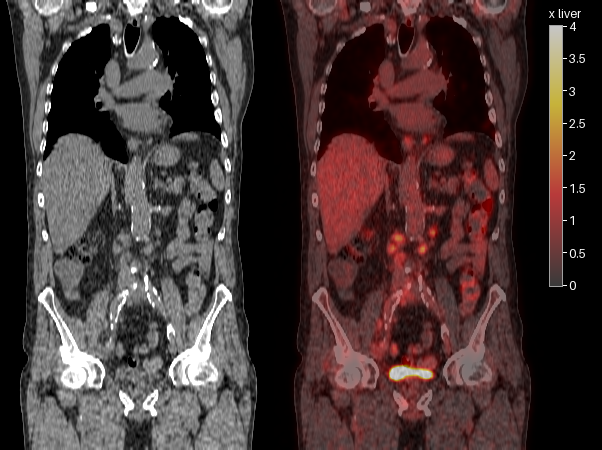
[18F]FDG PET/CT, coronal reformat; left: CT; right: fused PET/CT.
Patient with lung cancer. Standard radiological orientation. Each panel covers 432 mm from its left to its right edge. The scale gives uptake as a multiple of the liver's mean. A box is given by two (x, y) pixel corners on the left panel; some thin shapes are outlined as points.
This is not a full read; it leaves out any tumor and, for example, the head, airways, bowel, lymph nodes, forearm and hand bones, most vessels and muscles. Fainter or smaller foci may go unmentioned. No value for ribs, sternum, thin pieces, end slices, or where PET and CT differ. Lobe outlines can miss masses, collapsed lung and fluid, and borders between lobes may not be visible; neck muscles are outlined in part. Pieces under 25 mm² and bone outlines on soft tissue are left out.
The plane lies in the middle of the trunk.
Left adrenal gland at (153, 175)-(168, 190). Urinary bladder, (116, 369)-(159, 380), peak over 4 x liver, where the scale ends. Liver (42, 134)-(112, 252): mean uptake on this slice 1.1 times the whole liver's mean. Left lower lobe (170, 106)-(219, 136): mean uptake 0.2 times the liver's. The right lower lobe is at (44, 116)-(126, 161), mean uptake 0.3 times the liver's. Right middle lobe (48, 91)-(108, 121): mean uptake 0.3 times the liver's. Left upper lobe (153, 19)-(212, 121): mean uptake 0.2 times the liver's. The right upper lobe is at (52, 25)-(109, 93), mean uptake 0.2 times the liver's. The pancreas is at (168, 178)-(185, 193), mean uptake 0.7 times the liver's. The spleen is at (209, 159)-(224, 190) and (178, 131)-(198, 140), mean uptake 0.8 times the liver's. Stomach (152, 144)-(179, 165): mean uptake 0.8 times the liver's. The left atrium is at (118, 103)-(156, 130), mean uptake 0.7 times the liver's. The aorta is at (127, 150)-(150, 236) and (130, 47)-(158, 68), mean uptake 0.8 times the liver's. The left iliac artery is at outline (145, 275) (162, 303) (164, 315) (158, 308) (154, 308) (151, 305) (146, 296) and (167, 328)-(173, 340), mean uptake 0.7 times the liver's. Right iliac artery (110, 291)-(127, 327) and (105, 341)-(112, 352): mean uptake 0.8 times the liver's. The left common iliac vein is at (132, 284)-(145, 299). Left iliac vein: (168, 341)-(175, 355). Right common iliac vein at (118, 278)-(126, 293). Right iliac vein: (97, 347)-(105, 358). The inferior vena cava is at (122, 234)-(128, 240) and (113, 247)-(119, 252) and (120, 259)-(125, 265) and (110, 178)-(113, 193). Portal and splenic vein: (165, 178)-(172, 183). The pulmonary artery is at (113, 72)-(162, 96), mean uptake 0.7 times the liver's. Left gluteus medius (223, 303)-(242, 365): mean uptake 0.3 times the liver's. Right gluteus medius, (31, 312)-(46, 371), mean uptake 0.4 times the liver's. Left gluteus minimus, (213, 316)-(229, 368), mean uptake 0.3 times the liver's. Right gluteus minimus (46, 312)-(58, 361): mean uptake 0.4 times the liver's. The left iliopsoas is at (164, 281)-(213, 349) and (202, 387)-(215, 405), mean uptake 0.3 times the liver's. Right iliopsoas, (56, 291)-(107, 355) and (59, 391)-(74, 408), mean uptake 0.4 times the liver's. Left hip bone around the acetabulum, outline (220, 284) (223, 284) (226, 290) (229, 291) (231, 299) (227, 299) (220, 306) (213, 319) (208, 341) (210, 352) (206, 358) (195, 358) (191, 362) (185, 383) (173, 383) (169, 377) (169, 369) (173, 359) (176, 359) (185, 350) (191, 350) (195, 346) (201, 328) (212, 311) (217, 287), mean uptake 0.4 times the liver's. Left pubic bone: (143, 391)-(157, 415). Right hip bone around the acetabulum, outline (45, 287) (50, 287) (56, 311) (68, 328) (79, 352) (86, 353) (87, 356) (93, 356) (94, 359) (99, 359) (101, 362) (105, 378) (101, 386) (90, 386) (87, 383) (86, 375) (82, 371) (79, 371) (78, 368) (71, 368) (66, 361) (63, 361) (61, 355) (63, 344) (59, 328) (46, 306) (38, 299), mean uptake 0.5 times the liver's. Right pubic bone at (119, 391)-(132, 415). Left clavicle: (174, 0)-(178, 2). Right clavicle at (86, 3)-(95, 11). Left femur (187, 359)-(217, 386): mean uptake 0.2 times the liver's. The right femur is at (61, 366)-(86, 386), mean uptake 0.3 times the liver's. Left humerus, (201, 0)-(232, 15), mean uptake 0.2 times the liver's. Right humerus (35, 0)-(62, 15): mean uptake 0.3 times the liver's. Left scapula: (192, 0)-(198, 2). Vertebra (124, 0)-(146, 15): mean uptake 0.7 times the liver's. The right ribs are at (79, 28)-(90, 36) and (63, 44)-(69, 49) and (52, 66)-(56, 74) and (47, 84)-(52, 93) and (45, 103)-(49, 111) and (43, 122)-(47, 133) and (40, 141)-(44, 152) and (37, 162)-(40, 174) and (38, 194)-(43, 205) and (42, 231)-(45, 236). The left ribs are at (179, 16)-(191, 27) and (199, 37)-(206, 46) and (206, 56)-(210, 65) and (210, 75)-(214, 83) and (211, 94)-(217, 105) and (215, 109)-(221, 121) and (221, 134)-(227, 146) and (225, 159)-(229, 171) and (226, 194)-(229, 202) and (219, 228)-(224, 236).
There is a focus of increased uptake in the inferior vena cava (peak uptake 2.1 times the liver's mean), at (123, 237)-(126, 240).